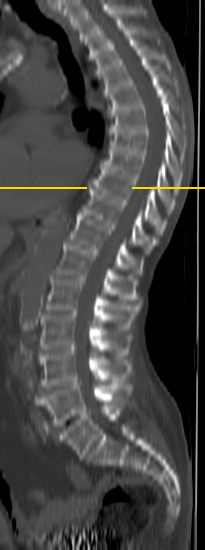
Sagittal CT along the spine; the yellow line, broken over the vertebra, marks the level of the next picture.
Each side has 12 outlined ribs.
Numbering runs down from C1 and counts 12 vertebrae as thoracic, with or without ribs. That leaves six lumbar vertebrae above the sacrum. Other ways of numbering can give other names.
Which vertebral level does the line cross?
The slice is at T10.
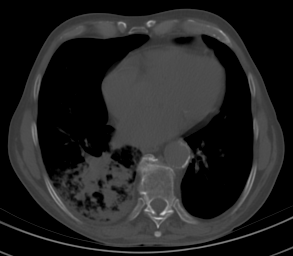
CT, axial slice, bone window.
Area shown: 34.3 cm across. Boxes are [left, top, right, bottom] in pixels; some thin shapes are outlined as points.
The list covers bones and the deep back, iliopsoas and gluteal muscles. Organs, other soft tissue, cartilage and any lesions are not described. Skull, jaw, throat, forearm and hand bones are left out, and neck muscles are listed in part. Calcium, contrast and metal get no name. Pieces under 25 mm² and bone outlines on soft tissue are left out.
Part of T8: [155, 232, 159, 236]. Part of T9 at [149, 215, 163, 225]. T10 vertebra at [140, 165, 173, 213]. Sternum: [128, 26, 146, 32]. Left deep back muscles: [163, 220, 199, 236]. The right deep back muscles are at [115, 219, 153, 236]. Right ribs: [35, 77, 40, 98] and [32, 124, 37, 145] and [45, 178, 78, 221] and [131, 200, 143, 217]. Left ribs at [222, 38, 231, 46] and [248, 74, 254, 96] and [253, 119, 257, 138] and [233, 166, 255, 212] and [173, 199, 194, 222].